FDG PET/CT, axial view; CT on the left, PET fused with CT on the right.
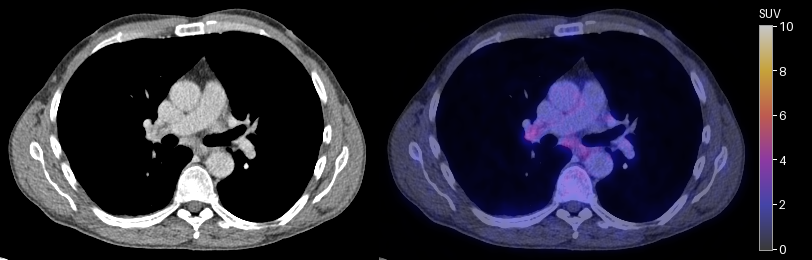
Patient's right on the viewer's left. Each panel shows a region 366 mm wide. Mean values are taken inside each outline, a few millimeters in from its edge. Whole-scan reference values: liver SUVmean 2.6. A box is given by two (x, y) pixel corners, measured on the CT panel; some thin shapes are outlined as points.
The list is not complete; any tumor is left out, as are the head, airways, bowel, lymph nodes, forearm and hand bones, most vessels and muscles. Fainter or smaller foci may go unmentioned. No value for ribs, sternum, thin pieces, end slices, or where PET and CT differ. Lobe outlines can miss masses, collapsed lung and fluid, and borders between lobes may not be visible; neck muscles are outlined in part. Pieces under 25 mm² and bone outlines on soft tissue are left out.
Chest.
Anatomy and uptake:
Left lower lobe: (217, 145)-(318, 221); SUVmean about 0.5, well below the liver
Right lower lobe: (70, 142)-(192, 216); SUVmean about 0.6, well below the liver
Left upper lobe: (197, 32)-(323, 148); SUVmean about 0.4, well below the liver
Right upper lobe: (57, 37)-(203, 159); SUVmean about 0.4, well below the liver
Aorta: (170, 80)-(199, 107) and (207, 151)-(233, 177); SUVmean about 2.0, below the liver
Pulmonary artery: (165, 80)-(226, 133) and (239, 137)-(255, 156); SUVmean about 2.0, below the liver
Left deep back muscles: (200, 222)-(232, 241); SUVmean about 1.0
Right deep back muscles: (156, 220)-(190, 239); SUVmean about 1.0
Left scapula: outline (344, 148) (347, 149) (347, 159) (344, 166) (337, 173) (328, 191) (314, 201) (331, 182) (335, 172) (336, 159)
Right scapula: outline (33, 142) (37, 143) (42, 151) (44, 166) (50, 179) (63, 193) (70, 197) (74, 208) (68, 199) (48, 180) (41, 162) (31, 155) (30, 146)
Sternum: (176, 23)-(204, 35)
Vertebrae (parts of three levels): (177, 166)-(213, 202) and (179, 209)-(189, 214) and (200, 209)-(212, 214) and (177, 212)-(212, 228) and (220, 222)-(227, 227) and (194, 232)-(198, 238); SUVmean about 2.4
Right ribs: (91, 35)-(120, 53) and (51, 91)-(59, 121) and (51, 138)-(59, 157) and (62, 165)-(75, 188) and outline (176, 197) (180, 201) (178, 206) (161, 220) (147, 226) (122, 227) (110, 224) (103, 221) (94, 210) (114, 219) (140, 219) (168, 208)
Left ribs: (313, 72)-(326, 102) and (324, 126)-(330, 144) and (314, 157)-(324, 179) and outline (215, 197) (217, 203) (227, 212) (247, 222) (258, 223) (256, 225) (261, 227) (242, 228) (230, 225) (213, 209) (211, 201) and (276, 197)-(306, 224)